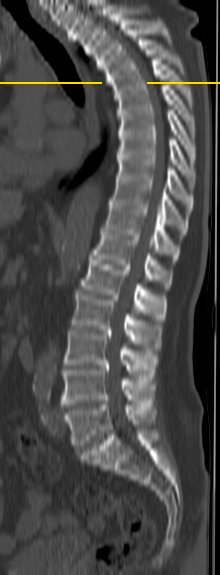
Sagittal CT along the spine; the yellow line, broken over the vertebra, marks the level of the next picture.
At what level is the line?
The line crosses the T5 vertebral body.
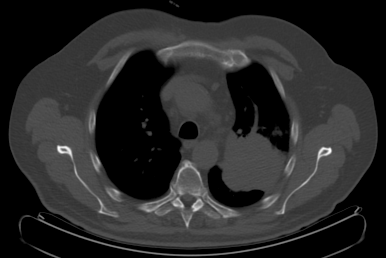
Axial CT, bone window.
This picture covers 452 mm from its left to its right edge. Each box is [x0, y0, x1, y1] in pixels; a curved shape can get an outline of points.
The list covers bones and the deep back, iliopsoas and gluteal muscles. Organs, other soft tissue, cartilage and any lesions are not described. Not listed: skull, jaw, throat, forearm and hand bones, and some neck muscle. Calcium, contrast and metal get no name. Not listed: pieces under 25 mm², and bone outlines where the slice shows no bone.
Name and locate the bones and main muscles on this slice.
[{"structure": "T5 vertebra", "location": "[174, 164, 203, 196] and [181, 210, 195, 226]"}, {"structure": "part of T6", "location": "[155, 205, 171, 215] and [203, 208, 219, 218] and [191, 199, 203, 209] and [171, 197, 183, 208]"}, {"structure": "left 2nd rib", "location": "[270, 70, 284, 97]"}, {"structure": "left 3rd rib", "location": "[291, 121, 297, 142]"}, {"structure": "left 4th rib", "location": "[284, 155, 295, 176]"}, {"structure": "left 5th rib", "location": "[260, 194, 278, 208]"}, {"structure": "left 6th rib", "location": "outline 204,193 217,204 237,212 237,215 223,216 207,203 203,197"}, {"structure": "right 2nd rib", "location": "[107, 52, 129, 85]"}, {"structure": "right 3rd rib", "location": "[89, 111, 94, 133]"}, {"structure": "right 4th rib", "location": "[90, 152, 100, 172]"}, {"structure": "right 5th rib", "location": "[105, 187, 121, 201]"}, {"structure": "right 6th rib", "location": "outline 171,187 175,195 169,201 151,211 139,208 142,204 164,198 171,191"}, {"structure": "sternum", "location": "[170, 40, 229, 66]"}, {"structure": "left scapula", "location": "outline 323,146 329,147 331,152 319,159 313,175 289,196 284,211 277,213 288,195 313,172 318,151"}, {"structure": "right scapula", "location": "outline 58,145 66,145 71,149 79,177 109,210 117,213 117,216 99,211 98,200 76,176 71,158 57,151"}, {"structure": "left deep back muscles", "location": "[192, 213, 221, 229]"}, {"structure": "right deep back muscles", "location": "[153, 211, 181, 228]"}]